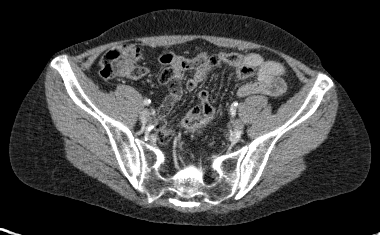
CT, axial slice, soft-tissue window.
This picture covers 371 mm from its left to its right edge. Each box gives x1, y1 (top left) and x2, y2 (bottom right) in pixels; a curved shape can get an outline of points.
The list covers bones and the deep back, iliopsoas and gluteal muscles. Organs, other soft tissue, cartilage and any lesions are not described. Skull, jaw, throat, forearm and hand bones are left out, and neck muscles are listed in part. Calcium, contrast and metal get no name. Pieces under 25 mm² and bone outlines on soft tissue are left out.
Pelvic level.
The left ilium is at outline 318,73 327,75 333,85 323,93 319,105 308,117 277,138 254,185 235,199 241,163 246,155 244,149 291,119 311,94. Right ilium at outline 60,55 66,56 69,68 88,99 130,130 136,140 134,143 139,152 136,186 121,169 103,124 70,97 60,73 50,65. Sacrum: x1=137 y1=141 x2=243 y2=206. The left gluteus maximus is at outline 295,163 303,163 303,168 294,179 259,200 240,205 267,177. The right gluteus maximus is at outline 64,141 76,144 128,181 143,203 134,202 72,162 64,154. Left gluteus medius at outline 328,103 333,103 334,115 323,139 264,176 267,161 278,144 295,130 316,121. Right gluteus medius at outline 49,90 56,93 60,102 81,120 102,133 113,150 114,163 101,159 58,129 47,105. The left gluteus minimus is at x1=289 y1=109 x2=320 y2=132. The right gluteus minimus is at outline 55,75 59,76 66,94 85,110 94,122 72,111 61,102 55,88. The left iliopsoas is at x1=238 y1=83 x2=311 y2=135. Right iliopsoas: x1=78 y1=75 x2=142 y2=125.